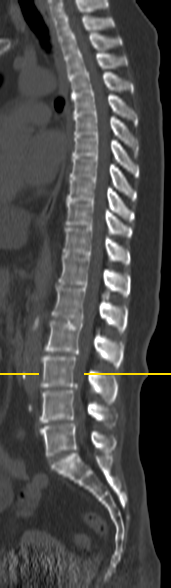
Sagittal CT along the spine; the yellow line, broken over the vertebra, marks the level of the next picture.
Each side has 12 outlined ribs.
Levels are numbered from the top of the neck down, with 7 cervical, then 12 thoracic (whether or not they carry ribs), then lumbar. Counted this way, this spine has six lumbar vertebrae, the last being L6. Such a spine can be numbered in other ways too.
The line runs through the body of L4.
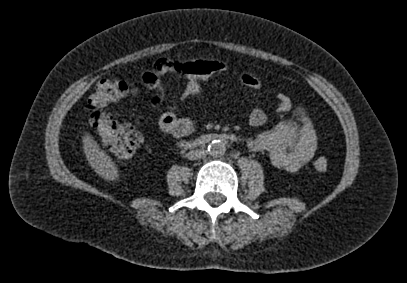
CT, axial slice, soft-tissue window.
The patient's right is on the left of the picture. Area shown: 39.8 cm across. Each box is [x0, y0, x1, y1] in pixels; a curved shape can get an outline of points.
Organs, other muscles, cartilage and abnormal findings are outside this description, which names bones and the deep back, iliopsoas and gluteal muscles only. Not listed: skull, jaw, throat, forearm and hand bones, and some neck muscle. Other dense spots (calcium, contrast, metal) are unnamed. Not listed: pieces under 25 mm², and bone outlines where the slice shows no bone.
[{"structure": "L4", "location": "outline 209,162 227,163 235,171 236,199 255,213 256,218 233,206 227,212 217,213 213,223 208,211 199,209 196,204 169,210 180,200 194,195 200,168"}, {"structure": "left paraspinal muscles", "location": "[219, 210, 288, 247]"}, {"structure": "right paraspinal muscles", "location": "[148, 211, 210, 246]"}, {"structure": "left psoas muscle", "location": "[239, 159, 262, 199]"}, {"structure": "right psoas muscle", "location": "[168, 165, 192, 195]"}]